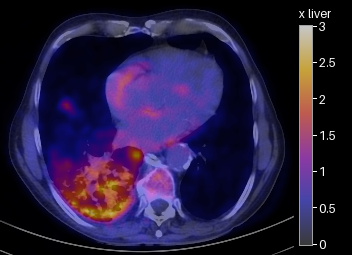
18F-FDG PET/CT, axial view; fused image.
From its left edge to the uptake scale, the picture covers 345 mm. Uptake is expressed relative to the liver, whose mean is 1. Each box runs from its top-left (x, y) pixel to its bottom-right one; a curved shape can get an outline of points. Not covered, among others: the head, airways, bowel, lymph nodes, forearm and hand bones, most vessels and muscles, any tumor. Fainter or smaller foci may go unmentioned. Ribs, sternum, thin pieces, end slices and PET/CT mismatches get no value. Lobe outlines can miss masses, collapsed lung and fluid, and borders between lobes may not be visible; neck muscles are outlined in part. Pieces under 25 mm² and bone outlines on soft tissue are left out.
The slice passes through the chest.
Left lower lobe, (180, 133) to (251, 218), mean uptake 0.2 times the liver's. Right lower lobe, (39, 96) to (109, 152) and (43, 153) to (47, 163), mean uptake 0.3 times the liver's. Right middle lobe, (39, 35) to (150, 118), mean uptake 0.2 times the liver's. The left upper lobe is at (202, 33) to (252, 148) and (170, 35) to (200, 46), mean uptake 0.2 times the liver's. The myocardium is at outline (202, 58) (214, 59) (219, 63) (224, 75) (224, 87) (219, 103) (211, 115) (202, 122) (193, 124) (190, 120) (210, 104) (216, 93) (218, 76) (215, 68) (210, 64) (203, 64) (183, 86) (173, 86) (170, 82). The left atrium is at (120, 107) to (188, 146), mean uptake 0.8 times the liver's. Right atrium (105, 61) to (144, 118): mean uptake 1.1 times the liver's. Left ventricle (164, 65) to (217, 119): mean uptake 0.7 times the liver's. Right ventricle (141, 50) to (201, 81): mean uptake 0.5 times the liver's. Aorta (166, 143) to (191, 171): mean uptake 0.7 times the liver's. Left deep back muscles, (164, 222) to (199, 236), mean uptake 0.4 times the liver's. The right deep back muscles are at (118, 222) to (153, 238), mean uptake 0.5 times the liver's. Sternum at (125, 23) to (153, 34). Vertebrae (parts of three levels) (140, 164) to (174, 211) and (146, 206) to (151, 210) and (144, 211) to (173, 224) and (156, 231) to (160, 236): mean uptake 1.2 times the liver's. The right ribs are at (36, 83) to (40, 106) and (35, 130) to (41, 153) and outline (51, 187) (63, 203) (80, 220) (91, 225) (93, 228) (82, 225) (74, 220) (58, 203) (52, 193) and (137, 201) to (143, 213). Left ribs at (221, 36) to (237, 52) and (250, 80) to (256, 102) and (253, 124) to (257, 145) and outline (251, 176) (253, 176) (253, 180) (247, 196) (230, 217) (223, 219) (236, 205) and (174, 199) to (183, 215).
Increased uptake in the chest, right of the midline covers (59, 147) to (142, 221) (peak uptake 2.7 times the liver's mean). A focus of increased uptake lies in the right lung field, at (63, 162) to (70, 169); peak uptake 1.4 times the liver's mean.